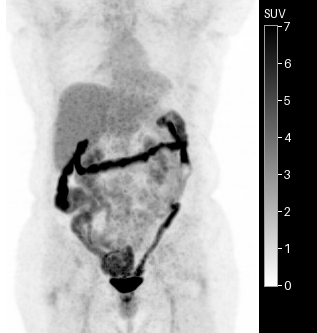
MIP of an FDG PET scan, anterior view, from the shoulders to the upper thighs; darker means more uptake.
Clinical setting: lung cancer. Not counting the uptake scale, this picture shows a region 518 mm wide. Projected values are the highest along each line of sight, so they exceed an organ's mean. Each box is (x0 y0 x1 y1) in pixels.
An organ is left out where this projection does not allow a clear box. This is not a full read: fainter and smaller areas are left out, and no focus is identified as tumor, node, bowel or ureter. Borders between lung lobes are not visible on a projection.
[{"structure": "heart", "location": "(108 62 176 101)", "uptake": "peak SUV 3.3 in this picture"}, {"structure": "liver", "location": "(51 83 161 176)", "uptake": "projected value about SUV 3.1"}, {"structure": "left kidney", "location": "(139 137 171 189)", "uptake": "peak SUV 4.8 in this picture"}, {"structure": "right kidney", "location": "(72 147 106 197)", "uptake": "peak SUV 5.8 in this picture"}, {"structure": "urinary bladder", "location": "(100 260 144 296)", "uptake": "peak above SUV 7, the top of the scale"}]
Further increased uptake at (120 292 134 305) and (118 272 126 279) (highest among them: peak above SUV 7, the top of the scale) lies outside the named organs, though on this projection it may overlap them. There is also increased uptake at (54 138 158 268), (140 202 179 264), (172 113 190 165) and (160 122 180 153) on this projection (highest among them: peak above SUV 7, the top of the scale).